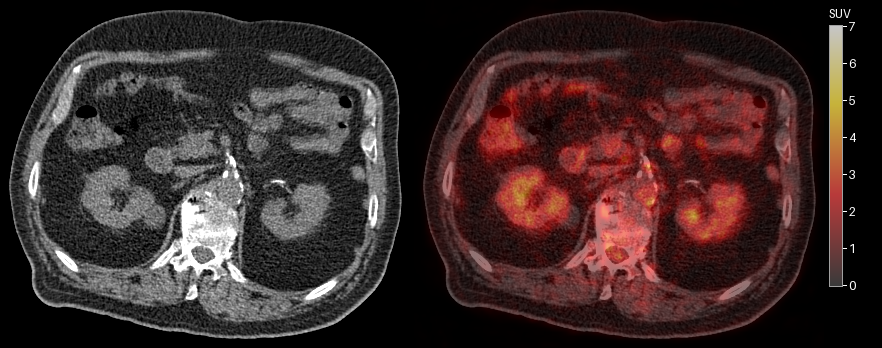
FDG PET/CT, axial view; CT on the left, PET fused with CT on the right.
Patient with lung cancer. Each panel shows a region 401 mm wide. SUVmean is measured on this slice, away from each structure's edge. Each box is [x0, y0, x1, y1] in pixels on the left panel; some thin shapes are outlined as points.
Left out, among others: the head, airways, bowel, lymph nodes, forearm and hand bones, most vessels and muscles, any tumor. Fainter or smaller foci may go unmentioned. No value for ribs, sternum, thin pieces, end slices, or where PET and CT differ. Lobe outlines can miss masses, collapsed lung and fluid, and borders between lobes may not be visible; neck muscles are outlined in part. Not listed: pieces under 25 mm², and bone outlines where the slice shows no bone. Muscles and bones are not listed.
The slice passes through the abdomen.
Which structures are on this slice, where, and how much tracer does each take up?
On this slice:
- Left kidney: [261, 184, 329, 238]; SUVmean 2.6
- Right kidney: [81, 165, 153, 227]; SUVmean 2.9
- Pancreas: [176, 133, 212, 158]; SUVmean 2.0
- Aorta: [218, 173, 243, 204]; SUVmean 2.2
- Inferior vena cava: [175, 165, 200, 177]; SUVmean 1.9